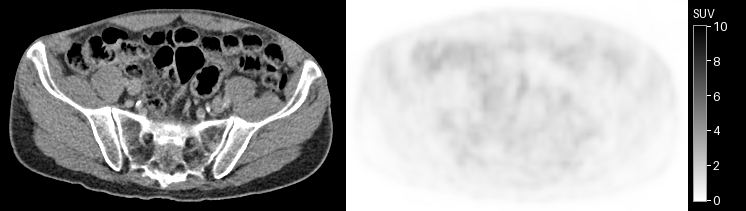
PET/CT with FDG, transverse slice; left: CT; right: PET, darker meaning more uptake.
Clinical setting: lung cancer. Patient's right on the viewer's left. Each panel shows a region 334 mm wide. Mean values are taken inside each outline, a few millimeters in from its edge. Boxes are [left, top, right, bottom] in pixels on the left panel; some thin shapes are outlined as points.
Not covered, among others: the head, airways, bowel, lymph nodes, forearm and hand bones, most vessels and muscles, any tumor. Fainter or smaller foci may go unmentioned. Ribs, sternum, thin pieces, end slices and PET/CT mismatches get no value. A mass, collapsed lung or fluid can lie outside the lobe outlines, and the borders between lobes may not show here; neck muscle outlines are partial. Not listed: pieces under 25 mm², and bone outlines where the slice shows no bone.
Pelvic level.
Left iliac artery at [221, 95, 229, 106]. The right iliac artery is at [123, 78, 129, 85]. The left iliac vein is at [212, 98, 225, 112]. Right iliac vein at [127, 81, 140, 94]. The left paraspinal muscles are at [183, 180, 197, 186]. Right paraspinal muscles at [129, 170, 154, 185]. The left gluteus maximus is at outline 287,149 296,149 296,157 280,168 246,182 226,183 247,164, mean SUV 0.5. Right gluteus maximus, outline 33,129 42,130 81,157 102,164 114,177 93,176 56,160 36,145, mean SUV 0.5. Left gluteus medius outline 318,92 325,96 325,106 319,122 309,134 267,149 252,159 241,159 249,144 266,127 296,115: mean SUV 0.6. Right gluteus medius outline 23,78 85,124 94,140 91,151 73,148 33,119 20,88: mean SUV 0.6. The right gluteus minimus is at [30, 66, 59, 102]. The left iliopsoas muscle is at [224, 70, 299, 119], mean SUV 0.7. Right iliopsoas muscle, [50, 63, 122, 106], mean SUV 0.8. Left iliac bone, outline 306,60 316,63 320,74 309,84 302,103 294,111 253,131 231,169 223,176 215,177 213,166 229,137 232,120 240,118 254,123 286,106 297,92, mean SUV 1.2. The right iliac bone is at outline 38,41 42,41 56,86 89,109 112,109 112,123 122,160 119,169 112,168 104,159 89,118 44,86 35,63 27,55 30,47, mean SUV 1.3. Sacrum [113, 109, 231, 186]: mean SUV 1.2.